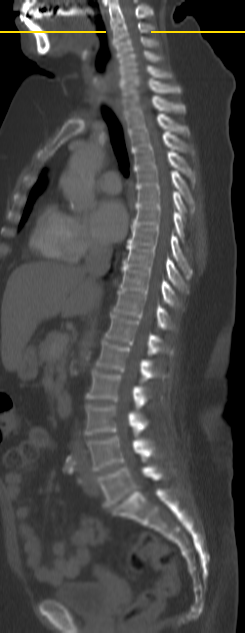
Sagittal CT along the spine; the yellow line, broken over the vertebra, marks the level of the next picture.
The slice is at C3.
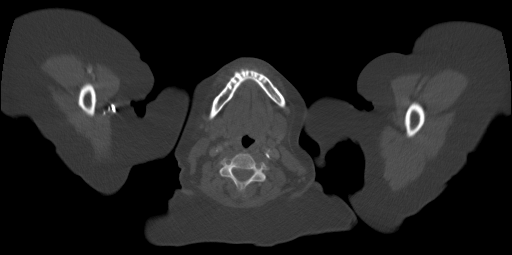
Transverse CT slice, bone window.
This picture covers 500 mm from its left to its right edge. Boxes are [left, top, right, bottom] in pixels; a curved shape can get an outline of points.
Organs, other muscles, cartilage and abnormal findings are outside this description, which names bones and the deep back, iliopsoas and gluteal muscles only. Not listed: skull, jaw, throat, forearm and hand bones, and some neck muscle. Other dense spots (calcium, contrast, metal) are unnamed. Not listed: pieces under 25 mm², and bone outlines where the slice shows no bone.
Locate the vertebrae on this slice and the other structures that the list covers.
Structures:
- C3 vertebra: [220, 153, 268, 192]
- Left humerus: [404, 102, 424, 137]
- Right humerus: [78, 82, 96, 116]